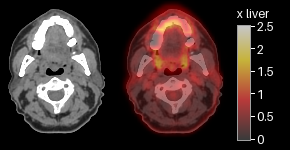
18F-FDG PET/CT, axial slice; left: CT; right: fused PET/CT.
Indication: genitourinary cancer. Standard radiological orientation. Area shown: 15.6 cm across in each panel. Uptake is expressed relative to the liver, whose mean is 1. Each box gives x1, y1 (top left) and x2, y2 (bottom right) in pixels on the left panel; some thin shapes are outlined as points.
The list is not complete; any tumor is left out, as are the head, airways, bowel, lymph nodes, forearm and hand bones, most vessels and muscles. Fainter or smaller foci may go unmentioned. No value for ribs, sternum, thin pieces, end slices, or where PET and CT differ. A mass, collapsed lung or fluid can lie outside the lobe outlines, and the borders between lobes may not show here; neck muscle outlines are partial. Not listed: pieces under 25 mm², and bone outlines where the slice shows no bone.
Level of the upper cervical spine.
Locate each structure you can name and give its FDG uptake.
[{"structure": "cervical vertebra", "location": "x1=37 y1=78 x2=73 y2=113", "uptake": "mean uptake 0.5 times the liver's"}]
There is a focus of increased uptake at the level of the upper neck, over 4 cm in front of the spine, near the midline (peak uptake 1.6 times the liver's mean), at x1=40 y1=21 x2=60 y2=30. There is a focus of increased uptake at the level of the upper neck, right of the midline, in front of the spine (peak uptake 1.5 times the liver's mean), at x1=38 y1=58 x2=42 y2=66. Focal uptake at the level of the upper neck, left of the midline, in front of the spine, at x1=65 y1=58 x2=68 y2=66: peak uptake 1.5 times the liver's mean.